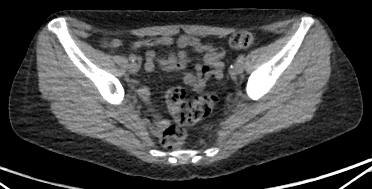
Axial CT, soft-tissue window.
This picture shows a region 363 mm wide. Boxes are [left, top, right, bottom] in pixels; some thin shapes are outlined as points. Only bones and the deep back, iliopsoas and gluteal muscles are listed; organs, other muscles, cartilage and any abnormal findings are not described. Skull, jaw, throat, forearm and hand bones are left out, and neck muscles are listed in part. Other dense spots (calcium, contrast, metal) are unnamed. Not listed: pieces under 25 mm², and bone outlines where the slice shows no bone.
Pelvis.
[{"structure": "left ilium", "location": "outline 303,17 310,17 313,21 291,60 266,92 252,99 247,93 249,77 291,41"}, {"structure": "right ilium", "location": "outline 57,18 64,19 66,31 78,50 117,79 123,90 119,103 110,103 103,97 94,82 70,58 58,36 48,28 48,24"}, {"structure": "sacrum", "location": "[151, 150, 200, 162] and [204, 148, 217, 155]"}, {"structure": "left gluteus maximus", "location": "outline 310,94 318,95 319,100 309,117 272,131 237,152 225,152 224,146 238,131 268,111"}, {"structure": "right gluteus maximus", "location": "outline 54,101 64,102 130,131 145,145 150,157 140,158 113,143 68,127 53,113 51,103"}, {"structure": "left gluteus medius", "location": "outline 320,35 327,43 327,73 322,84 312,93 271,105 272,98 306,66"}, {"structure": "right gluteus medius", "location": "outline 41,47 48,49 59,68 103,112 68,100 51,99 44,94 37,64"}, {"structure": "left gluteus minimus", "location": "outline 309,32 313,32 316,38 305,64 291,80 273,91"}, {"structure": "right gluteus minimus", "location": "outline 50,37 91,81 98,96 59,66"}, {"structure": "left iliopsoas", "location": "outline 291,29 296,31 292,39 270,59 251,71 244,67 244,56"}, {"structure": "right iliopsoas", "location": "[77, 42, 126, 76]"}]